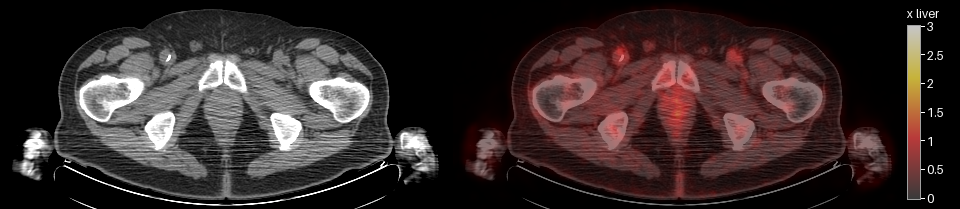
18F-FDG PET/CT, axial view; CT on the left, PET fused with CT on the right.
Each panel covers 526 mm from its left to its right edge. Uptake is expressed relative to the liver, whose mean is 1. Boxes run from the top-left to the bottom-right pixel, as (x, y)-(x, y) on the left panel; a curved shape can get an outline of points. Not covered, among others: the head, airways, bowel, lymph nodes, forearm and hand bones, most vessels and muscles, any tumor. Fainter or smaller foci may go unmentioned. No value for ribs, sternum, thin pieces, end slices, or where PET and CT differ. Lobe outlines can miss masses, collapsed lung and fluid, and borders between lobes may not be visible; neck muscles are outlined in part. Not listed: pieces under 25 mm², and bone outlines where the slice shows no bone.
Pelvis.
| Structure | Location | Uptake |
|---|---|---|
| right femoral artery | (160, 50)-(169, 60) | - |
| left gluteus maximus | (250, 130)-(353, 177) | mean uptake 0.3 times the liver's |
| right gluteus maximus | outline (93, 125) (125, 130) (157, 151) (183, 153) (197, 162) (204, 173) (195, 177) (135, 160) (102, 143) (93, 134) | mean uptake 0.3 times the liver's |
| left iliopsoas | (297, 55)-(326, 75) | mean uptake 0.4 times the liver's |
| right iliopsoas | (123, 52)-(153, 72) | mean uptake 0.4 times the liver's |
| left ischium | (271, 113)-(300, 150) | mean uptake 0.5 times the liver's |
| left pubic bone | (224, 61)-(245, 92) | mean uptake 0.7 times the liver's |
| right ischium | (145, 112)-(174, 149) | mean uptake 0.6 times the liver's |
| right pubic bone | (198, 61)-(222, 90) | mean uptake 0.8 times the liver's |
| left femur | (310, 77)-(369, 122) | mean uptake 0.3 times the liver's |
| right femur | (79, 75)-(143, 121) | mean uptake 0.3 times the liver's |